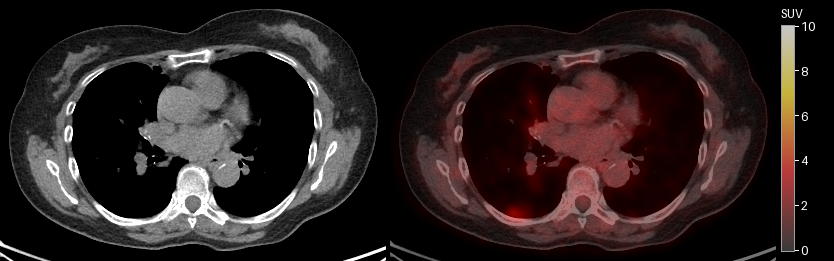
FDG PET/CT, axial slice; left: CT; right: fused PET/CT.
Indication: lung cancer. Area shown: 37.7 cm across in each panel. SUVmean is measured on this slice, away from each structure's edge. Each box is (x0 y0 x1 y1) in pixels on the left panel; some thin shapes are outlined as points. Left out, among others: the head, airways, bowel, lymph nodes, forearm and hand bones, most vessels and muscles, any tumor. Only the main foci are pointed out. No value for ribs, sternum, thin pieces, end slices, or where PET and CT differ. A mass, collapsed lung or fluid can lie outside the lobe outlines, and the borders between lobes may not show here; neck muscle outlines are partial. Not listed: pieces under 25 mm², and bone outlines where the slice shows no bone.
Chest.
The left lower lobe is at (213 133 311 217), SUVmean 0.7. Right lower lobe (72 136 186 217) and (144 148 163 163): SUVmean 0.7. The right middle lobe is at (73 85 155 150), SUVmean 0.6. The left upper lobe is at (215 53 314 147), SUVmean 0.5. Right upper lobe, (87 64 166 101), SUVmean 0.5. The myocardium is at (229 98 250 122). Left atrium (174 125 228 157): SUVmean 1.9. Aorta (159 87 198 121) and (213 162 238 187): SUVmean 1.9. Junction of the right ventricular outflow tract and the main pulmonary artery (192 72 225 107): SUVmean 1.7. Left deep back muscles (197 218 234 235): SUVmean 1.3. Right deep back muscles, (155 217 187 233), SUVmean 1.3. The left scapula is at (311 142 336 189). Right scapula: (47 161 76 203). Sternum: (172 50 208 66). Vertebrae (parts of two levels), outline 186,168 198,168 204,172 208,190 206,204 223,220 221,224 204,213 196,213 201,199 194,194 183,199 187,212 166,219 178,204 178,176 and (188 218 195 226), SUVmean 1.9. Right ribs: (81 70 101 86) and (66 103 74 115) and (64 127 72 142) and (69 159 78 181) and outline 173,194 177,198 176,203 162,219 142,224 118,224 107,218 96,206 124,219 149,219 169,206. The left ribs are at (272 53 296 66) and (308 81 318 96) and (314 111 321 129) and (308 144 316 167) and outline 292,193 293,196 287,205 270,219 259,222 238,222 230,219 250,219 266,213 and (209 196 215 209) and (217 211 228 219).
Focal uptake in the right lung field, in or next to the right lower lobe, at (120 210 129 217): peak SUV 3.8 in this picture.